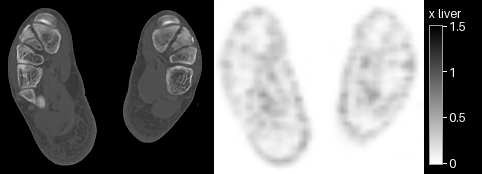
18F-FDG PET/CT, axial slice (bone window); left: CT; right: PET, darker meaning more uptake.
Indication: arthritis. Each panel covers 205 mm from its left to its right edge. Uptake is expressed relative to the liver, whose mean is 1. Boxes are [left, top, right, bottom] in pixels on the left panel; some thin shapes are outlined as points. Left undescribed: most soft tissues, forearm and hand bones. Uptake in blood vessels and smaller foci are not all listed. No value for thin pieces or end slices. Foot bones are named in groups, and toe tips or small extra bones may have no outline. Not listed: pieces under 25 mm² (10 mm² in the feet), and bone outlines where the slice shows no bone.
Ankle or foot level.
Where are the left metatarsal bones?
Outline 165,13 177,16 181,25 186,27 194,38 182,40 179,37 181,27 177,23 159,25 159,18.
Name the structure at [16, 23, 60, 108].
Right tarsal bones, mean uptake 0.1 times the liver's.
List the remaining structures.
Right metatarsal bones: [20, 12, 55, 37]
Left tarsal bones: [152, 24, 197, 94]; mean uptake 0.1 times the liver's